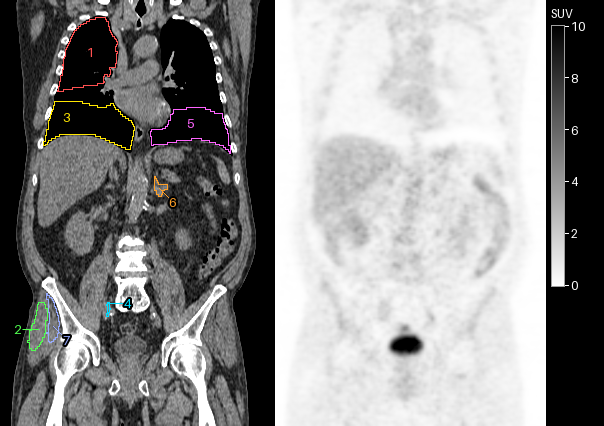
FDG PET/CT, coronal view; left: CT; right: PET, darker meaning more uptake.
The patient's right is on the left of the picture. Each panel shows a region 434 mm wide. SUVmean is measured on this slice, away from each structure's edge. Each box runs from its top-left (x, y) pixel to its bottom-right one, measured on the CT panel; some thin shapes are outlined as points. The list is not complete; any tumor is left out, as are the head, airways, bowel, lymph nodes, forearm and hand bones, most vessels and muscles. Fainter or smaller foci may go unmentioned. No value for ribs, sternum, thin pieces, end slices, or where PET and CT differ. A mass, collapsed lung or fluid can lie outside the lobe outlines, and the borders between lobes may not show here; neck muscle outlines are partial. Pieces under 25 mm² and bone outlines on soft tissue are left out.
The plane lies in the middle of the trunk.
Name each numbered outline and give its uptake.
1: right upper lobe, SUVmean 0.4
2: right gluteus medius, SUVmean 0.8
3: right lower lobe, SUVmean 0.3
4: right iliac vein
5: left lower lobe, SUVmean 0.2
6: left adrenal gland
7: right gluteus minimus, SUVmean 0.9
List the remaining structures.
Right adrenal gland: (105, 182) to (113, 189) and (114, 173) to (116, 181)
Urinary bladder: (115, 336) to (145, 354); peak above SUV 10, the top of the scale
Left kidney: (175, 229) to (190, 249)
Right kidney: (64, 212) to (92, 254); SUVmean 2.4
Liver: (37, 135) to (117, 226) and (119, 154) to (125, 168); SUVmean 2.3
Right middle lobe: (54, 84) to (112, 106); SUVmean 0.5
Left upper lobe: (160, 19) to (221, 112); SUVmean 0.4
Pancreas: (163, 169) to (179, 181); SUVmean 1.6
Spleen: (213, 156) to (230, 183); SUVmean 1.7
Stomach: (154, 146) to (183, 164); SUVmean 2.0
Left thyroid lobe: (141, 9) to (155, 23); SUVmean 1.5
Right thyroid lobe: (123, 4) to (136, 22); SUVmean 1.4
Myocardium: (159, 107) to (169, 121)
Left atrium: (119, 86) to (160, 121); SUVmean 1.9
Aorta: (127, 163) to (147, 220) and (133, 38) to (155, 57); SUVmean 2.1
Right iliac artery: (103, 304) to (105, 314)
Left iliac vein: (150, 306) to (160, 327)
Inferior vena cava: (109, 165) to (115, 177) and (117, 148) to (120, 159)
Portal and splenic vein: (161, 173) to (165, 177)
Pulmonary artery: (110, 62) to (157, 85); SUVmean 1.6
Left gluteus medius: (215, 302) to (232, 350); SUVmean 0.8
Left gluteus minimus: (203, 304) to (219, 356); SUVmean 0.8
Left iliopsoas: outline (154, 248) (160, 258) (169, 263) (176, 272) (181, 283) (184, 308) (188, 308) (194, 300) (211, 287) (210, 296) (202, 307) (185, 324) (172, 331) (167, 331) (165, 327) (164, 317) (157, 301) (156, 289) (154, 288) (154, 263) (153, 253) (151, 252); SUVmean 0.8
Right iliopsoas: (58, 242) to (111, 329); SUVmean 0.8
Left ilium and acetabulum: outline (219, 283) (225, 287) (225, 290) (212, 302) (205, 315) (200, 328) (200, 344) (197, 346) (182, 344) (167, 355) (166, 365) (163, 367) (161, 365) (161, 349) (165, 338) (189, 322) (195, 313) (208, 301) (215, 285); SUVmean 1.3
Left inferior pubic (ischiopubic) ramus: (139, 379) to (148, 395); SUVmean 1.4
Right ilium and acetabulum: outline (48, 276) (53, 278) (59, 296) (79, 324) (94, 334) (100, 353) (97, 365) (93, 363) (93, 355) (89, 350) (87, 352) (85, 348) (77, 344) (64, 344) (60, 339) (63, 330) (57, 304) (42, 286) (42, 281); SUVmean 1.4
Right inferior pubic (ischiopubic) ramus: (109, 379) to (119, 395); SUVmean 1.1
Sacrum: (119, 306) to (129, 311)
Left clavicle: (170, 0) to (180, 5)
Right clavicle: (98, 0) to (108, 5)
Left femur: (171, 343) to (214, 425); SUVmean 0.7
Right femur: (46, 342) to (88, 425); SUVmean 0.7
Vertebrae (parts of three levels): (126, 236) to (141, 245) and (118, 251) to (146, 269) and (118, 278) to (145, 299); SUVmean 1.3
Right ribs: (95, 11) to (106, 16) and (79, 15) to (89, 20) and (67, 24) to (75, 29) and (62, 38) to (67, 44) and (58, 51) to (63, 57) and (56, 66) to (61, 74) and (50, 84) to (57, 95) and (45, 107) to (50, 119) and (38, 139) to (42, 147) and (32, 175) to (35, 183)
Left ribs: (172, 15) to (183, 18) and (190, 21) to (199, 25) and (204, 28) to (211, 35) and (210, 41) to (216, 50) and (214, 56) to (219, 63) and (215, 73) to (221, 82) and (219, 92) to (225, 102) and (224, 116) to (230, 127) and (231, 143) to (235, 151) and (234, 173) to (238, 183)
Further areas of uptake in the abdomen or pelvis: (127, 327) to (131, 329); peak SUV 4.7 in this picture.